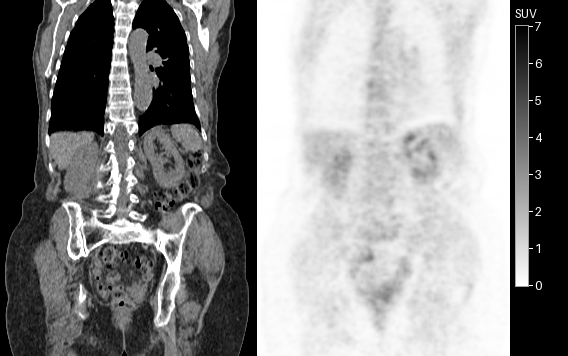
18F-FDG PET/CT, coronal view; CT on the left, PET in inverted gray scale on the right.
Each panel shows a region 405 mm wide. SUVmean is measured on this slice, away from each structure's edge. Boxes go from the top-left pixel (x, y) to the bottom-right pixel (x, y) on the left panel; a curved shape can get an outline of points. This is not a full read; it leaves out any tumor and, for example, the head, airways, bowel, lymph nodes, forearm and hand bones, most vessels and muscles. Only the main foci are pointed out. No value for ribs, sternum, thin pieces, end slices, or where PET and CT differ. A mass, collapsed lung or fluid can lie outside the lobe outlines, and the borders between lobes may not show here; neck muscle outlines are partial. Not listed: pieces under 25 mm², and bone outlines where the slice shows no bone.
The plane lies in the back part of the trunk.
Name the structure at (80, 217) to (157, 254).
Sacrum, SUVmean 1.4.
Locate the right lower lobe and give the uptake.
At (49, 52) to (110, 134); SUVmean 0.4.
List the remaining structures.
Left upper lobe: (132, 0) to (190, 89); SUVmean 0.4
Left scapula: outline (183, 0) (205, 0) (201, 6) (200, 25) (202, 28) (206, 26) (207, 30) (206, 50) (198, 36) (196, 15) (189, 6) (184, 5); SUVmean 0.9
Right gluteus medius: (49, 206) to (67, 258); SUVmean 0.9
Right upper lobe: (61, 0) to (112, 65); SUVmean 0.4
Left ribs: (174, 9) to (181, 20) and (185, 32) to (189, 40) and (189, 45) to (192, 55) and (190, 60) to (192, 68) and (191, 75) to (193, 83) and (191, 88) to (194, 96) and (194, 105) to (198, 115) and (135, 126) to (137, 130) and (201, 127) to (206, 140) and (204, 152) to (206, 158)
Right scapula: outline (55, 0) (60, 0) (61, 2) (76, 1) (68, 3) (62, 9) (54, 36) (50, 74) (46, 76) (46, 67) (52, 53) (55, 24) (61, 12) (61, 6)
Right kidney: (64, 142) to (97, 190); SUVmean 2.1
Spleen: (171, 124) to (202, 151); SUVmean 1.6
Left gluteus medius: (186, 212) to (220, 273); SUVmean 0.8
Right hip bone: (79, 285) to (84, 303)
Right ribs: (111, 0) to (115, 5) and (73, 15) to (77, 23) and (65, 32) to (68, 40) and (59, 45) to (63, 55) and (55, 62) to (59, 68) and (52, 75) to (55, 81) and (50, 90) to (51, 96) and (46, 109) to (50, 121) and (104, 124) to (107, 132) and (46, 135) to (48, 145) and (49, 163) to (51, 170)
Aorta: (129, 30) to (151, 110); SUVmean 1.1
Liver: (50, 131) to (93, 168); SUVmean 1.6
Left kidney: (144, 126) to (184, 186); SUVmean 2.2
Left hip bone: outline (186, 202) (197, 204) (200, 211) (193, 215) (185, 230) (180, 247) (178, 289) (173, 296) (173, 308) (165, 325) (159, 325) (158, 327) (154, 323) (159, 308) (158, 290) (168, 265) (162, 251) (158, 248) (159, 232) (161, 230) (165, 234) (172, 234) (182, 228) (185, 219) (181, 210); SUVmean 0.9
Left iliacus: (160, 210) to (180, 229)
Left gluteus maximus: (177, 328) to (193, 355) and (205, 274) to (213, 286); SUVmean 0.6
Right gluteus maximus: (34, 240) to (77, 355); SUVmean 0.6
Pulmonary artery: (146, 52) to (159, 63); SUVmean 1.2
Left lower lobe: (138, 77) to (199, 134); SUVmean 0.6
Right ischium: (79, 313) to (84, 318)
Right ilium: (62, 200) to (84, 259); SUVmean 1.0
Vertebrae (parts of 15 levels): (115, 2) to (133, 16) and (115, 17) to (133, 29) and (115, 28) to (129, 40) and (113, 39) to (125, 51) and (112, 51) to (126, 63) and (110, 64) to (128, 76) and (109, 77) to (129, 91) and (108, 90) to (131, 104) and (109, 105) to (134, 119) and (109, 122) to (114, 132) and (123, 122) to (135, 134) and (104, 141) to (112, 151) and (129, 141) to (133, 149) and (99, 154) to (117, 175) and (127, 157) to (133, 168) and (106, 171) to (119, 192) and (127, 171) to (136, 186) and (97, 182) to (100, 186) and (97, 187) to (117, 201) and (130, 193) to (137, 201) and (93, 204) to (114, 216) and (130, 212) to (145, 220) and (113, 219) to (131, 224); SUVmean 1.7